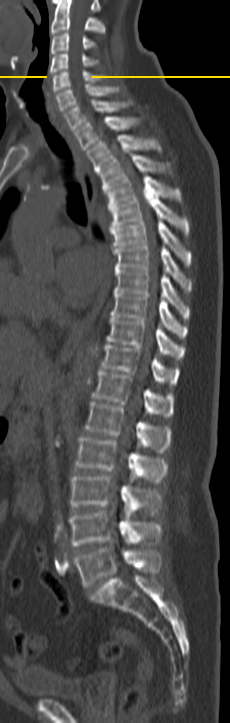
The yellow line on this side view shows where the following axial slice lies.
Level: C5.
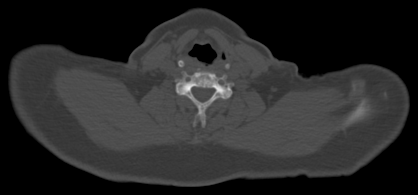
Axial CT, bone window.
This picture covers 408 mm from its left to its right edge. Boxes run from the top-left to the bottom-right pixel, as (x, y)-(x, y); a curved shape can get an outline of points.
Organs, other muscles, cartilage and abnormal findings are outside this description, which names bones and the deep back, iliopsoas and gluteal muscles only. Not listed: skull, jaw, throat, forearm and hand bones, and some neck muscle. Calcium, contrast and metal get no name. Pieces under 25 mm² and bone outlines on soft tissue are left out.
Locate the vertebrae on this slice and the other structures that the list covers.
On this slice:
C5 vertebra: outline (183, 71) (189, 76) (195, 72) (209, 72) (217, 77) (225, 74) (225, 82) (233, 83) (228, 98) (214, 99) (206, 106) (203, 125) (197, 116) (197, 105) (188, 96) (177, 93) (175, 80) (183, 78)
Left scapula: outline (363, 99) (366, 100) (370, 113) (363, 119) (337, 129)